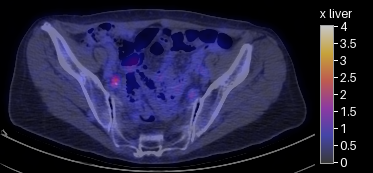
18F-FDG PET/CT, axial slice; PET fused with CT.
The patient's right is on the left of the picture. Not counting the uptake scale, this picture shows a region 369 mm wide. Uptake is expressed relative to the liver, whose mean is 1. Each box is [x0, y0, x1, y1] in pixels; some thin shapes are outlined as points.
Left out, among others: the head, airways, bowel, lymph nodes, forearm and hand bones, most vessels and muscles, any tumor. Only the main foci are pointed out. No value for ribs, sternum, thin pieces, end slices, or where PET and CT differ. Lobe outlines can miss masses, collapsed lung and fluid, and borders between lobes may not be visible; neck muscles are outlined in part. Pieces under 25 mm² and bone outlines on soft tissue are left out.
Pelvic level.
Left iliac artery: [201, 66, 207, 72]. Right iliac artery at [108, 51, 114, 63]. Left iliac vein at [200, 73, 207, 83]. Right iliac vein: [104, 64, 111, 76]. Left gluteus maximus outline 258,102 267,104 258,117 209,143 199,147 192,146 230,114: about 0.2 x liver. The right gluteus maximus is at outline 41,91 55,94 72,105 110,138 113,147 105,146 53,114 43,103, about 0.3 x liver. Left gluteus medius outline 269,47 277,50 282,64 282,79 277,92 271,98 243,103 225,110 227,102 235,94 263,75: about 0.2 x liver. Right gluteus medius, outline 33,40 41,45 50,69 77,91 85,101 87,109 61,93 39,87 34,82 28,61 28,46, about 0.3 x liver. The left gluteus minimus is at outline 260,46 267,47 267,51 259,74 249,84 232,92 248,74 254,52, about 0.3 x liver. Right gluteus minimus at outline 42,34 47,37 57,59 77,85 63,77 52,66 42,44. The left iliopsoas muscle is at outline 244,34 249,35 249,40 241,45 220,75 210,77 204,65 205,57 229,49, about 0.3 x liver. Right iliopsoas muscle, [66, 37, 105, 71], about 0.3 x liver. Left iliac bone outline 246,44 251,46 251,51 245,77 228,92 207,128 191,140 199,99 228,70: about 0.5 x liver. Right iliac bone outline 44,23 48,23 61,36 76,59 98,79 108,93 111,117 108,128 101,125 95,117 78,80 61,65 50,35 42,29: about 0.6 x liver. The sacrum is at outline 112,96 121,104 118,116 120,133 127,141 134,143 141,136 155,135 160,135 166,144 176,142 181,138 181,129 189,118 189,107 196,102 190,140 186,147 166,149 158,156 153,153 135,156 136,150 133,147 116,146 111,136, about 0.3 x liver.